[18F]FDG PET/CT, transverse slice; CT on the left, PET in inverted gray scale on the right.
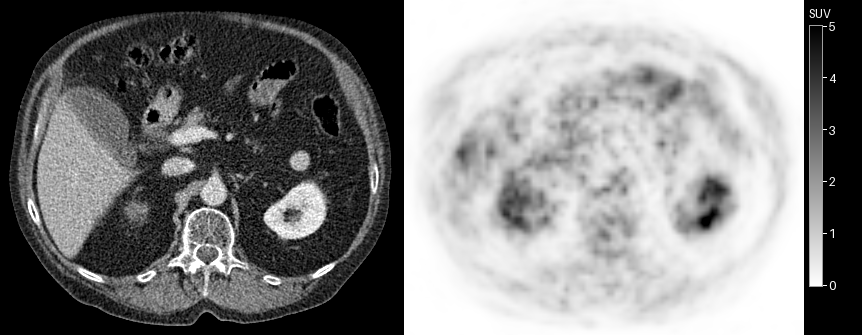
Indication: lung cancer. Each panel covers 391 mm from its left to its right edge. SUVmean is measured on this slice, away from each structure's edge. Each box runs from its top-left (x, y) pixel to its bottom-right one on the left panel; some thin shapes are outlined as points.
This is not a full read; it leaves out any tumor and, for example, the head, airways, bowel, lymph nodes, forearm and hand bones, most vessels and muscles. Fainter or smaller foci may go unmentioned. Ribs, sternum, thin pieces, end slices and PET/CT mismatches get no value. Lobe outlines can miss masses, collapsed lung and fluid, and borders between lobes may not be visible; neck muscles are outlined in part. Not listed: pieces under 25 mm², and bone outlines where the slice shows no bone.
Abdomen.
| Structure | Location | Uptake |
|---|---|---|
| left adrenal gland | (244, 173) to (253, 180) | - |
| gallbladder | (64, 87) to (128, 153) | SUVmean about 1.2 |
| left kidney | (263, 181) to (325, 238) | SUVmean about 2.9 |
| right kidney | (124, 202) to (147, 220) | - |
| liver | (37, 94) to (134, 257) | SUVmean about 1.3 |
| pancreas | (180, 107) to (208, 129) | - |
| stomach | (154, 85) to (180, 113) | SUVmean about 1.7 |
| aorta | (200, 179) to (227, 204) | SUVmean about 1.6 |
| inferior vena cava | (161, 156) to (191, 175) | SUVmean about 1.3 |
| portal and splenic vein | (169, 125) to (216, 144) | SUVmean about 1.4 |
| left deep back muscles | (212, 271) to (294, 309) | SUVmean about 0.8 |
| right deep back muscles | (118, 273) to (199, 309) | SUVmean about 0.8 |
| vertebra | (169, 208) to (247, 274) and (204, 271) to (208, 284) and (203, 288) to (207, 295) | SUVmean about 1.6 |
| right ribs | (27, 199) to (37, 223) and (78, 268) to (100, 281) and (137, 271) to (154, 281) | - |
| left ribs | (371, 164) to (377, 192) and (314, 262) to (334, 277) and (264, 276) to (280, 284) | - |
On PET there is increased uptake at (295, 208) to (313, 227) and (310, 185) to (319, 193), in or next to the left kidney (highest among them: peak over SUV 5, where the scale ends).